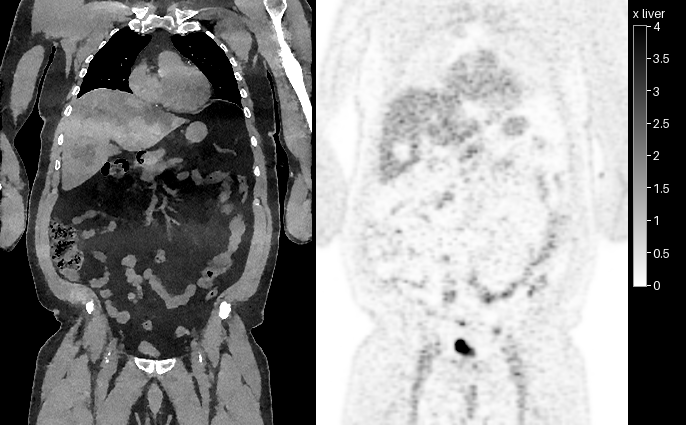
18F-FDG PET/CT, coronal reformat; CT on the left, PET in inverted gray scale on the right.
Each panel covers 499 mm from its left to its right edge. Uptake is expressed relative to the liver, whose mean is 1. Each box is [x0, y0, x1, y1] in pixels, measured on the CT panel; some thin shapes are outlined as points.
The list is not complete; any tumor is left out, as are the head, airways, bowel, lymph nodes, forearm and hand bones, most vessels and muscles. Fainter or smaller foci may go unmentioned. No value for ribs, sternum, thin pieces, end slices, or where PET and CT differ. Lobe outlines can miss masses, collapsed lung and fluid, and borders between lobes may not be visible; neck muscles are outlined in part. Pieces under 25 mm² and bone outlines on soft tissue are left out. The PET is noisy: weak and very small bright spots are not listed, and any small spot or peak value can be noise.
The plane lies in the middle of the trunk.
Outlined structures:
- Urinary bladder: [138, 340, 158, 355]; peak above 4 times the liver's mean, the top of the scale
- Liver: [62, 87, 185, 189] and [161, 102, 167, 106]; mean uptake on this slice 1.0 times the whole liver's mean
- Left lower lobe: [236, 101, 240, 105]
- Right middle lobe: [77, 61, 132, 95]; mean uptake 0.3 times the liver's
- Left upper lobe: [172, 31, 239, 101]; mean uptake 0.3 times the liver's
- Right upper lobe: [90, 29, 151, 63]; mean uptake 0.2 times the liver's
- Pancreas: outline 171,157 181,157 181,161 166,166 159,173 155,173 150,180 141,178 140,176 145,167 151,166 156,162 165,161; mean uptake 0.6 times the liver's
- Stomach: [185, 120, 207, 141] and [142, 147, 165, 165]; mean uptake 1.0 times the liver's; in or next to it: peak uptake 2.1 times the liver's mean
- Myocardium: [166, 65, 209, 111]; mean uptake 0.7 times the liver's
- Right atrium: [129, 61, 156, 103]; mean uptake 1.0 times the liver's
- Left ventricle: [175, 71, 203, 104]; mean uptake 1.0 times the liver's
- Right ventricle: [153, 51, 182, 108]; mean uptake 1.0 times the liver's
- Left external iliac or femoral artery: [191, 340, 204, 365]
- Right external iliac or femoral artery: outline 115,337 116,341 114,348 109,352 109,355 107,356 106,366 103,366 102,360 104,358 107,346
- Left femoral vein: [191, 347, 199, 370]; mean uptake 1.0 times the liver's
- Right femoral vein: [107, 350, 116, 370]; mean uptake 1.1 times the liver's
- Left iliopsoas: [202, 306, 221, 364]; mean uptake 0.3 times the liver's
- Right iliopsoas: [89, 315, 106, 359]; mean uptake 0.2 times the liver's
- Left pubic bone: [155, 357, 174, 374]; mean uptake 0.7 times the liver's
- Left ilium: [220, 301, 229, 318]; mean uptake 0.6 times the liver's
- Right pubic bone: [135, 357, 153, 371]; mean uptake 0.8 times the liver's
- Right ilium: [86, 301, 92, 311]
- Left clavicle: [175, 7, 195, 23]; mean uptake 0.6 times the liver's
- Right clavicle: [133, 6, 146, 18]; mean uptake 0.5 times the liver's
- Left humerus: outline 264,0 285,0 285,8 281,17 282,33 301,70 302,81 311,106 311,131 299,95 286,73 276,27 271,14 264,4; mean uptake 0.3 times the liver's
- Sternum: [141, 12, 174, 31]
- Right ribs: [129, 19, 135, 28] and [110, 29, 117, 35] and [98, 40, 105, 48] and [85, 55, 92, 63] and [80, 69, 85, 76] and [72, 86, 79, 94] and [65, 105, 70, 115] and [58, 135, 62, 144] and [55, 160, 59, 169]
- Left ribs: [188, 21, 199, 30] and [206, 31, 213, 36] and [220, 44, 226, 50] and [230, 59, 236, 65] and [235, 72, 240, 79] and [240, 89, 246, 96] and [244, 107, 249, 116] and [251, 136, 256, 145] and [254, 166, 258, 175]
There is also increased uptake at [169, 296, 176, 301] (peak uptake 2.8 times the liver's mean), outside the named organs.